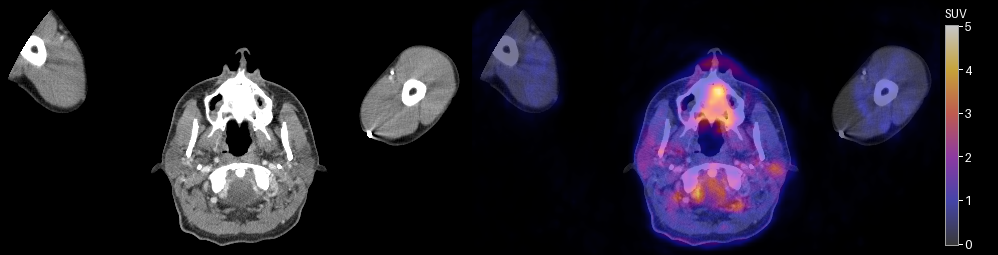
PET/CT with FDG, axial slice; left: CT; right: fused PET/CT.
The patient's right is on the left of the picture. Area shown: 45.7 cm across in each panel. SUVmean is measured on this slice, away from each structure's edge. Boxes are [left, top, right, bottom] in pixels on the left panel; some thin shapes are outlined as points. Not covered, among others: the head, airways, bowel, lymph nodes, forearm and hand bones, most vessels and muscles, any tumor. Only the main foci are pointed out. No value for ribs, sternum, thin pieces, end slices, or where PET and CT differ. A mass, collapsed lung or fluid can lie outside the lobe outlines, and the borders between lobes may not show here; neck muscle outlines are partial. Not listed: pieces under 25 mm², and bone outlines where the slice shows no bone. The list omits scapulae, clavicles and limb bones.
Level of the upper cervical spine.
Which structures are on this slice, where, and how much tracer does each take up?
The cervical vertebrae (parts of two levels) are at outline 231,163 249,163 266,168 269,171 266,189 261,187 264,174 252,167 234,169 231,167 225,170 215,179 215,184 220,186 220,189 213,189 210,174 and [236, 170, 243, 176].
Focal uptake at the level of the upper neck, over 4 cm in front of the spine, near the midline, at [239, 87, 251, 102]: peak SUV 4.4 in this picture. A focus of increased uptake lies at the level of the upper neck, right of the midline, behind the spine, at [224, 190, 228, 197]; peak SUV 4.0 in this picture. Focal uptake at the level of the upper neck, over 4 cm in front of the spine, at [251, 116, 256, 123]: peak SUV 3.7 in this picture.